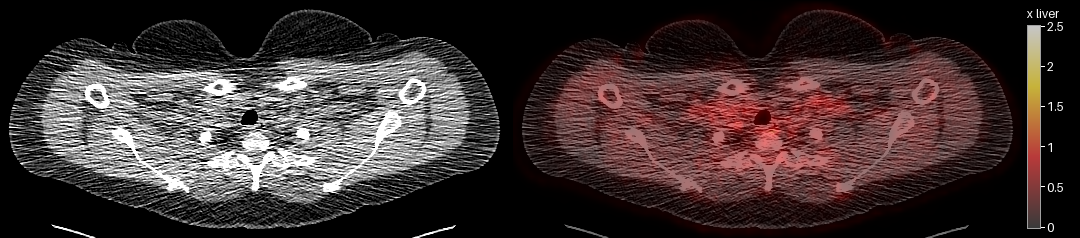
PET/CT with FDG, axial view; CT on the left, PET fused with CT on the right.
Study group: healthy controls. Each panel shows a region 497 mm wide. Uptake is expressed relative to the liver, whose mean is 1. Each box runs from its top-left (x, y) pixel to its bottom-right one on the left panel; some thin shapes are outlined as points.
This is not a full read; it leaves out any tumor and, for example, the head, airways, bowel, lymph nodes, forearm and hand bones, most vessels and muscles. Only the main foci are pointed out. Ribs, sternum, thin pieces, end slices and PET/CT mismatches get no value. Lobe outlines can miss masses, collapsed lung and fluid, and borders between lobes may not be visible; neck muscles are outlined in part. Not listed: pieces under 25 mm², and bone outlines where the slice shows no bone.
The slice passes through the thoracic inlet.
[{"structure": "left deep back muscles", "location": "(261, 166) to (288, 189)", "uptake": "mean uptake 0.3 times the liver's"}, {"structure": "right deep back muscles", "location": "(226, 167) to (251, 188)", "uptake": "mean uptake 0.3 times the liver's"}, {"structure": "left clavicle", "location": "(274, 77) to (306, 89)"}, {"structure": "right clavicle", "location": "(204, 80) to (234, 93)"}, {"structure": "left humerus", "location": "(398, 78) to (425, 105)", "uptake": "mean uptake 0.4 times the liver's"}, {"structure": "right humerus", "location": "(85, 83) to (109, 108)", "uptake": "mean uptake 0.4 times the liver's"}, {"structure": "left scapula", "location": "outline (387, 111) (400, 117) (400, 125) (337, 188) (326, 190) (324, 184) (343, 176) (370, 154) (376, 130)", "uptake": "mean uptake 0.4 times the liver's"}, {"structure": "right scapula", "location": "outline (119, 125) (130, 133) (138, 155) (145, 162) (171, 177) (179, 178) (187, 189) (169, 188) (142, 164) (132, 150) (112, 134) (114, 127)", "uptake": "mean uptake 0.4 times the liver's"}, {"structure": "vertebrae (parts of two levels)", "location": "(242, 132) to (268, 149) and (264, 152) to (288, 168) and (224, 153) to (248, 169) and (244, 158) to (269, 189)", "uptake": "mean uptake 0.7 times the liver's"}, {"structure": "right ribs", "location": "(199, 132) to (209, 142) and (206, 151) to (236, 166)"}, {"structure": "left ribs", "location": "(296, 130) to (308, 139) and (276, 149) to (314, 165)"}]